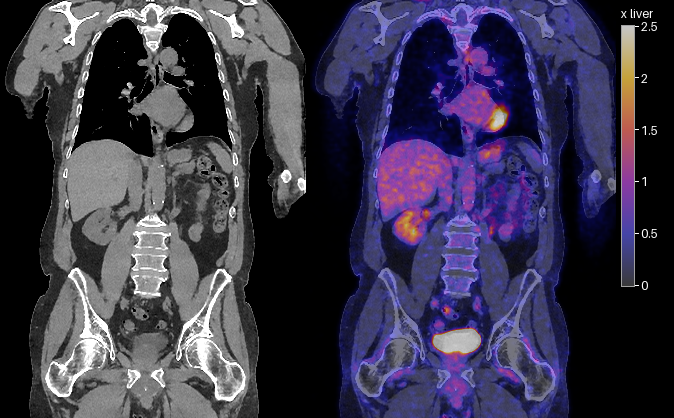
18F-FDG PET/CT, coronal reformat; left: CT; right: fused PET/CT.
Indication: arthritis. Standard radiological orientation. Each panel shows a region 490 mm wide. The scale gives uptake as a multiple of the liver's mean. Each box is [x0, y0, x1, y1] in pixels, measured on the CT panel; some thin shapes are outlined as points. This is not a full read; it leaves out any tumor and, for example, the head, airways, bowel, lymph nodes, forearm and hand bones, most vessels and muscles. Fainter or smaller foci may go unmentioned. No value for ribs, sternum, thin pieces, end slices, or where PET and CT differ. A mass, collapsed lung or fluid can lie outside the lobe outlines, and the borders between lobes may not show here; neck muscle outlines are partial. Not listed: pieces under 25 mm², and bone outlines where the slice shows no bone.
The plane lies in the middle of the trunk.
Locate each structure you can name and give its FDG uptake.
The left adrenal gland is at [172, 176, 176, 185]. Urinary bladder, [132, 333, 166, 348], peak over 2.5 x liver, where the scale ends. The right kidney is at [82, 206, 114, 244], mean uptake 1.5 times the liver's. The liver is at [67, 139, 133, 221] and [140, 155, 146, 163], here 1.0 times the whole liver's mean. Left lower lobe, [166, 108, 230, 147], mean uptake 0.1 times the liver's. Right lower lobe, [73, 70, 152, 154] and [137, 81, 152, 99], mean uptake 0.2 times the liver's. Left upper lobe [162, 13, 226, 117]: mean uptake 0.2 times the liver's. Right upper lobe, [85, 18, 145, 87], mean uptake 0.2 times the liver's. Pancreas, [177, 161, 194, 172], mean uptake 0.5 times the liver's. Spleen at [208, 141, 231, 170]. Stomach, [167, 148, 191, 163], mean uptake 1.2 times the liver's. Myocardium, [180, 116, 191, 128], peak over 2.5 x liver, where the scale ends. Left atrium [144, 91, 179, 120]: mean uptake 0.9 times the liver's. Aorta [151, 156, 165, 208] and [160, 48, 177, 64]: mean uptake 0.9 times the liver's. The inferior vena cava is at [127, 160, 141, 211], mean uptake 0.9 times the liver's. Portal and splenic vein: [172, 170, 179, 174]. Pulmonary artery: [173, 66, 182, 74]. Right deep back muscles at [130, 0, 139, 5]. Left gluteus maximus at [222, 414, 228, 417]. Left gluteus medius [222, 284, 240, 357]: mean uptake 0.2 times the liver's. Right gluteus medius [46, 279, 75, 361]: mean uptake 0.2 times the liver's. Left gluteus minimus, [208, 302, 227, 354], mean uptake 0.3 times the liver's. Right gluteus minimus outline 77,299 80,299 85,313 85,321 80,334 67,353 60,361 56,361 67,346 73,331: mean uptake 0.2 times the liver's. Left iliopsoas [169, 227, 209, 318]: mean uptake 0.2 times the liver's. Right iliopsoas, [87, 219, 133, 317], mean uptake 0.2 times the liver's. The left ilium and acetabulum are at outline 221,268 225,269 230,275 230,279 217,295 209,315 208,328 212,336 209,339 195,339 187,347 183,348 178,359 176,358 176,350 181,330 184,324 203,306 210,292 214,273, mean uptake 0.3 times the liver's. The left pubic bone is at [150, 367, 164, 386], mean uptake 0.3 times the liver's. Right ilium and acetabulum, outline 74,268 77,268 83,277 89,303 106,324 114,354 113,358 109,357 109,353 97,343 89,339 88,341 82,341 79,336 84,327 83,307 75,284 67,276 70,270, mean uptake 0.2 times the liver's. The right pubic bone is at [126, 369, 139, 387]. Left femur [186, 338, 245, 401]: mean uptake 0.1 times the liver's. The right femur is at [45, 338, 105, 396], mean uptake 0.1 times the liver's. The left humerus is at [282, 168, 290, 182]. The left scapula is at outline 212,10 225,15 234,14 236,22 243,29 243,34 232,35 228,21 and [239, 0, 255, 3], mean uptake 0.3 times the liver's. The right scapula is at outline 62,0 69,1 70,12 76,18 84,18 96,13 80,21 75,28 74,42 72,44 64,42 64,36 70,30 67,15 59,9 50,8 51,5, mean uptake 0.3 times the liver's. Vertebrae (parts of 8 levels), [140, 3, 163, 13] and outline 167,6 171,6 171,7 170,7 169,8 169,9 168,10 168,12 167,12 162,16 162,17 160,20 160,22 163,24 162,27 151,27 151,26 150,25 149,26 149,27 144,27 143,28 143,25 145,25 146,24 147,24 148,25 150,25 151,26 154,25 155,24 156,21 157,21 158,20 158,14 157,13 156,13 156,11 162,11 163,10 165,10 167,8 and [128, 8, 145, 20] and [143, 29, 162, 43] and [148, 44, 157, 49] and [137, 217, 164, 226] and [134, 232, 168, 248] and [132, 253, 165, 271] and [132, 275, 164, 293], mean uptake 0.6 times the liver's. The right ribs are at [108, 10, 130, 22] and [137, 26, 141, 33] and [92, 31, 100, 44] and [86, 51, 92, 64] and [82, 71, 87, 82] and [78, 88, 83, 97] and [76, 104, 80, 115] and [72, 125, 78, 138] and [67, 146, 71, 158] and [63, 168, 66, 177] and [65, 200, 67, 207]. The left ribs are at outline 175,6 177,8 187,8 195,11 200,16 201,20 184,12 177,12 173,14 170,13 170,10 and [164, 25, 166, 32] and [208, 31, 214, 43] and [214, 53, 219, 64] and [218, 71, 223, 82] and [222, 89, 227, 99] and [225, 106, 231, 120] and [228, 129, 234, 143] and [233, 153, 237, 164] and [235, 176, 237, 185] and [229, 208, 234, 217].
Increased uptake in or close to the urinary bladder lies at [123, 329, 169, 352]; peak over 2.5 x liver, where the scale ends. Increased uptake in or close to the right kidney lies at [101, 229, 104, 234]; peak uptake 2.4 times the liver's mean. The bladder's area of uptake on PET is larger than its outline on the CT.